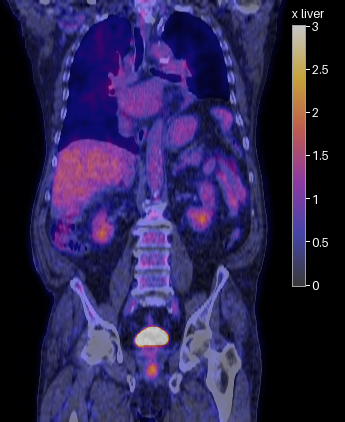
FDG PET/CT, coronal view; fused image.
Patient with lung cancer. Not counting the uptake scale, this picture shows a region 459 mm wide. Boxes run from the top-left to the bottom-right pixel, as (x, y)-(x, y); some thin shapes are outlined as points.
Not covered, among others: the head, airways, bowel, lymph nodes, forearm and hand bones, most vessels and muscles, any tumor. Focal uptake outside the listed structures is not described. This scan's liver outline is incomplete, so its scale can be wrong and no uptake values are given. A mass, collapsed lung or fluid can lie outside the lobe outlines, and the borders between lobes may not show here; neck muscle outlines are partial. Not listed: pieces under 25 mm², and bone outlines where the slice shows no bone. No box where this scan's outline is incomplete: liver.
The plane lies in the middle of the trunk.
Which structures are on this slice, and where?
Labeled structures:
Left adrenal gland: (171, 163)-(183, 174)
Right adrenal gland: (119, 188)-(123, 190)
Urinary bladder: (134, 328)-(166, 346)
Left kidney: (187, 184)-(214, 230)
Right kidney: (93, 213)-(113, 243)
Left lower lobe: (194, 91)-(227, 99)
Right lower lobe: (58, 100)-(137, 152)
Right middle lobe: (67, 84)-(113, 108)
Left upper lobe: (162, 13)-(227, 93)
Right upper lobe: (70, 16)-(129, 90)
Pancreas: (179, 147)-(200, 165)
Spleen: (211, 106)-(232, 130)
Stomach: (166, 116)-(197, 149)
Left atrium: (120, 84)-(159, 118)
Aorta: (146, 119)-(163, 196) and (152, 44)-(172, 58)
Left iliac vein: (171, 297)-(178, 315)
Right iliac vein: (124, 297)-(132, 315)
Inferior vena cava: (122, 153)-(135, 187) and (117, 119)-(131, 137)
Portal and splenic vein: (184, 144)-(195, 152)
Pulmonary artery: (112, 72)-(136, 87) and (163, 63)-(182, 74)
Left gluteus medius: (221, 278)-(244, 340)
Right gluteus medius: (54, 297)-(71, 333)
Left gluteus minimus: (211, 300)-(222, 343)
Right gluteus minimus: (72, 294)-(84, 340)
Left psoas: (171, 231)-(190, 290)
Left iliopsoas: outline (212, 278) (215, 278) (215, 287) (211, 296) (197, 309) (197, 312) (187, 315) (186, 303) (192, 300) (196, 294) (205, 294) (209, 290)
Right iliopsoas: outline (129, 241) (132, 277) (128, 290) (116, 313) (115, 321) (113, 324) (108, 324) (107, 321) (103, 321) (94, 312) (93, 306) (87, 299) (86, 291) (91, 294) (97, 303) (109, 302) (111, 281) and (80, 369)-(90, 387)
Left ilium, acetabulum and ischium: outline (219, 266) (223, 266) (226, 269) (227, 277) (222, 287) (219, 288) (211, 306) (208, 319) (211, 337) (208, 340) (198, 340) (197, 343) (193, 344) (192, 349) (194, 350) (194, 355) (197, 356) (198, 362) (195, 362) (188, 371) (181, 372) (178, 390) (173, 393) (169, 387) (168, 378) (172, 372) (180, 371) (179, 356) (187, 322) (214, 293)
Right ilium and acetabulum: outline (73, 278) (78, 278) (82, 284) (83, 293) (98, 318) (102, 322) (114, 325) (118, 334) (122, 356) (121, 362) (117, 362) (116, 350) (111, 349) (104, 340) (91, 340) (89, 337) (89, 325) (81, 297) (70, 287) (70, 281)
Right inferior pubic (ischiopubic) ramus and ischium: (127, 375)-(134, 390)
Sacrum: (143, 297)-(163, 305)
Right clavicle: (88, 0)-(95, 2)
Left femur: (190, 338)-(240, 421)
Right femur: (81, 338)-(113, 365) and (70, 409)-(77, 421)
Left humerus: (234, 0)-(259, 12)
Right humerus: (39, 0)-(50, 5) and (48, 9)-(51, 12)
Left scapula: (219, 0)-(227, 5)
Vertebrae (parts of six levels): (135, 0)-(156, 12) and (141, 9)-(153, 21) and (143, 206)-(166, 224) and (136, 228)-(169, 246) and (133, 250)-(169, 268) and (133, 272)-(172, 293)
Right ribs: (96, 16)-(106, 21) and (81, 25)-(88, 33) and (72, 44)-(78, 49) and (67, 56)-(72, 65) and (63, 72)-(69, 80) and (63, 91)-(67, 99) and (61, 109)-(65, 118) and (55, 131)-(59, 143) and (53, 156)-(56, 165) and (45, 191)-(49, 199)
Left ribs: (177, 6)-(191, 12) and (202, 16)-(208, 21) and (213, 28)-(219, 33) and (220, 41)-(227, 49) and (225, 56)-(231, 65) and (228, 72)-(233, 83) and (230, 94)-(235, 102) and (236, 116)-(242, 124) and (243, 138)-(248, 149) and (250, 172)-(252, 183)